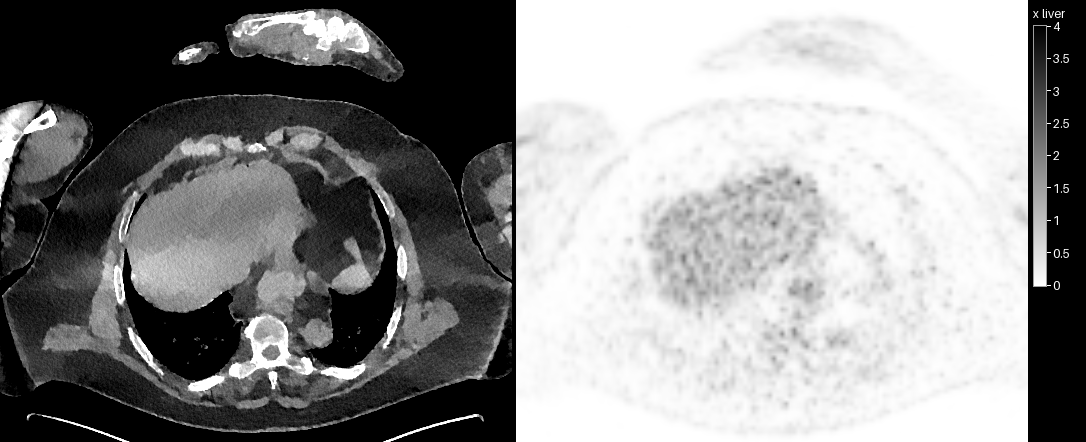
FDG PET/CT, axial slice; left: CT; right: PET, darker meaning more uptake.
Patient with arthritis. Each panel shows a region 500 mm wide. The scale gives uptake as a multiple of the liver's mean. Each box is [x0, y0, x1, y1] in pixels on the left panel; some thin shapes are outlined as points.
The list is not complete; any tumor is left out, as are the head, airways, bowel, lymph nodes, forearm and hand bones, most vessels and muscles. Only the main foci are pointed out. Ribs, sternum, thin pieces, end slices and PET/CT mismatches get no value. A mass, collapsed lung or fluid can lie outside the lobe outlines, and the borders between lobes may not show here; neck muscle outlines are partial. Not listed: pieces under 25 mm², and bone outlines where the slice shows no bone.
Lower chest and upper abdomen.
Outlined structures:
- Liver: [127, 158, 301, 313]; here 0.9 times the whole liver's mean
- Left lower lobe: outline 384,222 389,222 397,250 397,287 389,322 374,349 360,361 347,367 327,364 312,350 327,347 333,339 332,291 342,299 352,299 363,296 375,286 382,276 390,250; mean uptake 0.3 times the liver's
- Right lower lobe: [123, 256, 240, 379]; mean uptake 0.3 times the liver's
- Left upper lobe: [373, 191, 387, 221]
- Spleen: [330, 262, 370, 293]
- Stomach: [281, 247, 298, 269]
- Aorta: [304, 319, 332, 347]; mean uptake 0.6 times the liver's
- Inferior vena cava: [222, 265, 248, 287]; mean uptake 0.8 times the liver's
- Left deep back muscles: [278, 371, 327, 396]; mean uptake 0.3 times the liver's
- Right deep back muscles: [218, 372, 267, 396]; mean uptake 0.3 times the liver's
- Sternum: [249, 144, 263, 151]
- Vertebrae (parts of two levels): [235, 314, 307, 378] and [269, 373, 277, 389]; mean uptake 0.7 times the liver's
- Right ribs: [118, 192, 136, 242] and [115, 268, 125, 305] and outline 129,329 139,337 146,350 153,357 154,364 163,374 158,373 141,356 132,342 and outline 235,363 239,363 234,375 203,390 194,390 191,387 192,383 225,372
- Left ribs: [388, 209, 394, 217] and [397, 246, 405, 279] and [381, 308, 400, 350] and [301, 358, 315, 373] and [317, 366, 362, 378]